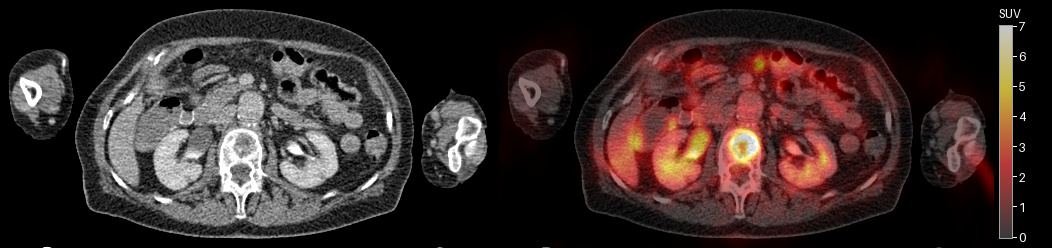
[18F]FDG PET/CT, transverse slice; left: CT; right: fused PET/CT.
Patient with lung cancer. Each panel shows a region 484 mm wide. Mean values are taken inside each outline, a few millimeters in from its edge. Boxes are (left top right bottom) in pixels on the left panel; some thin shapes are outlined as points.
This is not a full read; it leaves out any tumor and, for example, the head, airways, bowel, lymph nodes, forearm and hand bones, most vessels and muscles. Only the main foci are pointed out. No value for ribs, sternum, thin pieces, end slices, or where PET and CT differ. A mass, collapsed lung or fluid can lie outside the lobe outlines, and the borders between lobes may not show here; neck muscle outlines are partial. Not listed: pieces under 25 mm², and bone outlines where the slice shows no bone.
The slice passes through the abdomen.
The gallbladder is at (151 80 164 91). Left kidney, (281 131 337 187), SUVmean 2.9. The right kidney is at (153 129 201 190) and (187 149 203 157), SUVmean 3.4. Liver (108 98 143 185): SUVmean 2.3. The pancreas is at (205 84 243 108), SUVmean 1.1. Aorta (238 92 264 123): SUVmean 2.0. Inferior vena cava (213 104 237 123): SUVmean 1.4. Left deep back muscles (248 186 312 224): SUVmean 0.7. Right deep back muscles, (171 192 233 224), SUVmean 0.5. Left psoas at (267 143 275 173). Right psoas at (205 146 215 176). Left humerus, (448 117 480 170), SUVmean 0.6. The right humerus is at (20 78 41 106), SUVmean 0.5. The vertebrae (parts of two levels) are at (219 129 266 191) and (227 181 255 217), SUVmean 1.8 outside the focus. Right ribs at (104 111 112 127) and (111 171 126 187) and (154 195 169 202). The left ribs are at (387 114 390 125) and (362 175 377 188) and (324 191 335 197).
Increased uptake in or close to the left kidney lies at (322 154 327 163); peak SUV 4.8 in this picture. On PET there is increased uptake at (162 133 208 174), in or next to the right kidney (peak SUV 6.3 in this picture).
Focal uptake in the spine, at (230 129 260 163): peak above SUV 7, the top of the scale.